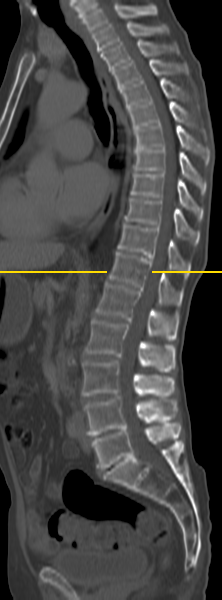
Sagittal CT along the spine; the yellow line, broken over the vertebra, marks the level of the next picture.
The slice is at T12.
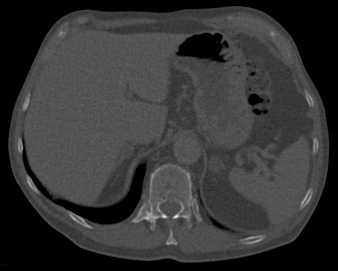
Axial CT, bone window.
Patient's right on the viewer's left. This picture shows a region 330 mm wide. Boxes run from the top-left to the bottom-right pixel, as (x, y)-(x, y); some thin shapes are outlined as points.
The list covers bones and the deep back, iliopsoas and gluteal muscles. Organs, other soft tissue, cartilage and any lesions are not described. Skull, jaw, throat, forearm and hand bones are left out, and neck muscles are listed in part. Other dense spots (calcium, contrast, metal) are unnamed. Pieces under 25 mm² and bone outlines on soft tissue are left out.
Structures:
- Part of T11: (166, 231)-(176, 244)
- T12 vertebra: (149, 164)-(191, 229)
- Left 8th rib: (304, 90)-(313, 106)
- Left 9th rib: (314, 137)-(317, 152)
- Left 10th rib: (300, 187)-(311, 209)
- Left 11th rib: (241, 234)-(265, 243)
- Left 12th rib: (192, 201)-(200, 219)
- Right 8th rib: (23, 93)-(29, 109)
- Right 9th rib: (18, 137)-(22, 152)
- Right 10th rib: (26, 176)-(37, 192)
- Right 11th rib: (67, 211)-(91, 227)
- Right 12th rib: (132, 204)-(148, 222)
- Left deep back muscles: (177, 228)-(231, 250)
- Right deep back muscles: (104, 225)-(163, 246)